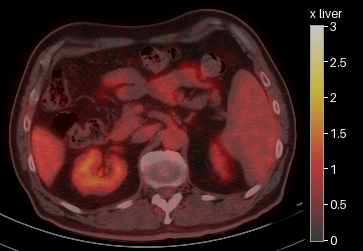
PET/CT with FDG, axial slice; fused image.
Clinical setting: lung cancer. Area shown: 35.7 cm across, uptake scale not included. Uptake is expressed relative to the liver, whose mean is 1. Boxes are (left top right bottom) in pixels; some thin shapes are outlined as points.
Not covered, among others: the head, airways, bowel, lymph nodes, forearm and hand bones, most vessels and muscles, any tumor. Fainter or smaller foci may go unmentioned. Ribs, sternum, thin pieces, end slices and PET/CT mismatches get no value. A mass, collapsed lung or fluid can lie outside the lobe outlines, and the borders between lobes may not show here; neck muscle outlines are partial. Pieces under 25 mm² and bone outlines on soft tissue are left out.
Abdomen.
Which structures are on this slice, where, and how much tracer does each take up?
The left adrenal gland is at (184 112 195 122). Left kidney at (210 147 224 174). Right kidney, (73 150 127 195), mean uptake 1.2 times the liver's. Liver, (32 127 64 184), here 1.0 times the whole liver's mean. The pancreas is at (176 91 219 108) and (115 105 142 133), mean uptake 0.6 times the liver's. The spleen is at (220 69 274 184), mean uptake 0.7 times the liver's. The aorta is at (161 127 187 149), mean uptake 0.8 times the liver's. The inferior vena cava is at (132 127 154 142), mean uptake 0.7 times the liver's. Left deep back muscles, (174 199 238 224), mean uptake 0.3 times the liver's. The right deep back muscles are at (99 203 161 227), mean uptake 0.3 times the liver's. Vertebrae (parts of two levels) at (142 151 184 165) and (175 193 181 199) and (152 195 158 202) and outline 173,198 178,199 178,202 168,212 170,220 168,223 165,223 166,212 156,204 155,201 160,199 167,203. The right ribs are at (29 92 36 102) and (24 117 29 130) and (28 155 34 171) and (116 201 131 208) and (61 202 79 212). The left ribs are at (261 72 269 86) and (273 101 279 113) and (276 140 282 157) and (245 185 260 197) and (202 195 214 200).